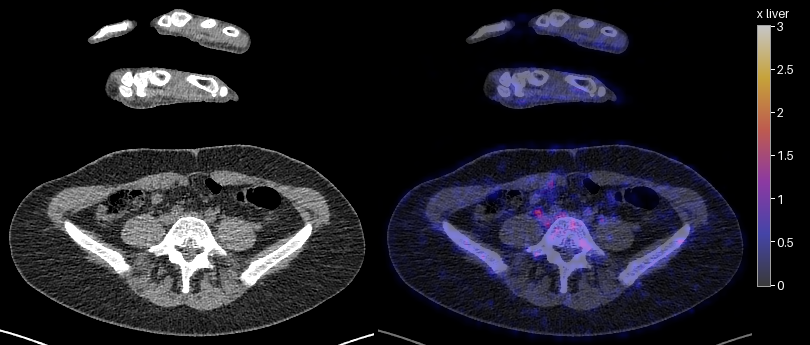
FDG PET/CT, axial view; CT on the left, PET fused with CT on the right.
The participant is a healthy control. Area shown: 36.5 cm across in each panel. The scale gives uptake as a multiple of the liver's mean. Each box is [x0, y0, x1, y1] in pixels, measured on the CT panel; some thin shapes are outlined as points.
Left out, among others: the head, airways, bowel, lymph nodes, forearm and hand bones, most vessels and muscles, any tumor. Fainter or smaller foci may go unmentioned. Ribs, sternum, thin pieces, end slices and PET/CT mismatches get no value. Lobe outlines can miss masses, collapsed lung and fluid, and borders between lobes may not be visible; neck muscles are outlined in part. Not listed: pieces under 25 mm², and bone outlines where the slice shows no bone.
Lower abdomen, at the iliac crests.
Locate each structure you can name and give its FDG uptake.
The left common iliac artery is at [205, 210, 216, 221]. Right common iliac artery: [171, 205, 182, 215]. Left iliac vein at [185, 211, 200, 218]. Right iliac vein at [160, 213, 174, 224]. Left deep back muscles, [192, 273, 239, 309], mean uptake 0.1 times the liver's. Right deep back muscles [131, 260, 180, 304]: mean uptake 0.1 times the liver's. Left gluteus medius: [275, 263, 287, 270]. Right gluteus medius: [83, 251, 107, 267]. The left psoas is at [217, 217, 254, 249], mean uptake 0.2 times the liver's. The right psoas is at [121, 216, 164, 245], mean uptake 0.2 times the liver's. Left ilium, outline 308,223 311,225 310,235 301,247 271,265 250,286 245,284 241,274 254,260 277,250, mean uptake 0.5 times the liver's. Right ilium, outline 64,220 73,223 95,242 119,253 128,270 118,273 105,259 78,244 64,227, mean uptake 0.5 times the liver's. Vertebra outline 181,217 202,220 225,253 220,255 208,251 205,256 211,267 198,267 191,273 187,292 183,292 181,266 172,262 168,253 158,255 149,250 165,239: mean uptake 0.7 times the liver's.